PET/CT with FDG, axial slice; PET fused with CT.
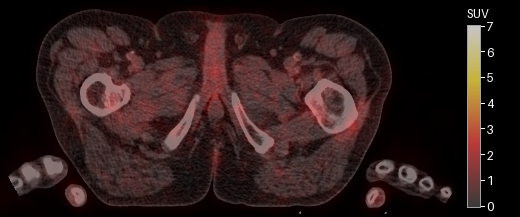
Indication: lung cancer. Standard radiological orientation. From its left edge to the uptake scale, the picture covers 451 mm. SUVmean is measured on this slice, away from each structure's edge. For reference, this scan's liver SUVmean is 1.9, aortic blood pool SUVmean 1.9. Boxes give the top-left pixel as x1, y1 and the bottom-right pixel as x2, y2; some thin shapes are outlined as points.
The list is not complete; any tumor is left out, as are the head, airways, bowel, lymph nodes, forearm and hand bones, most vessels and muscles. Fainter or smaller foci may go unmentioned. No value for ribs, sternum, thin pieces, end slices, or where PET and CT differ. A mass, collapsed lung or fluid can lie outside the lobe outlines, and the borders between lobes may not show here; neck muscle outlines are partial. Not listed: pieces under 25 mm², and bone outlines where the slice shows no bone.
Pelvis.
| Structure | Location | Uptake |
|---|---|---|
| left gluteus maximus | x1=259 y1=137 x2=350 y2=193 | SUVmean about 0.5 |
| right gluteus maximus | x1=83 y1=131 x2=170 y2=193 | SUVmean about 0.4 |
| left iliopsoas | x1=303 y1=75 x2=318 y2=83 | - |
| left inferior pubic (ischiopubic) ramus and ischium | outline 233,92 250,122 272,138 272,145 264,153 256,151 243,133 231,103 | SUVmean about 0.6 |
| right inferior pubic (ischiopubic) ramus and ischium | outline 196,95 199,97 198,102 189,128 176,147 167,147 165,140 185,116 | SUVmean about 0.8 |
| left femur | x1=305 y1=79 x2=358 y2=133 | SUVmean about 0.8 |
| right femur | x1=80 y1=73 x2=129 y2=117 | SUVmean about 0.9 |